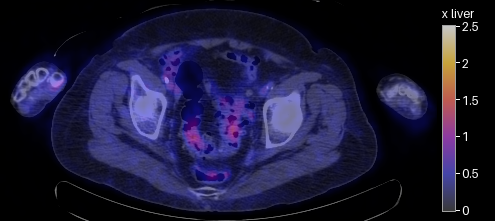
PET/CT with FDG, axial slice; PET fused with CT.
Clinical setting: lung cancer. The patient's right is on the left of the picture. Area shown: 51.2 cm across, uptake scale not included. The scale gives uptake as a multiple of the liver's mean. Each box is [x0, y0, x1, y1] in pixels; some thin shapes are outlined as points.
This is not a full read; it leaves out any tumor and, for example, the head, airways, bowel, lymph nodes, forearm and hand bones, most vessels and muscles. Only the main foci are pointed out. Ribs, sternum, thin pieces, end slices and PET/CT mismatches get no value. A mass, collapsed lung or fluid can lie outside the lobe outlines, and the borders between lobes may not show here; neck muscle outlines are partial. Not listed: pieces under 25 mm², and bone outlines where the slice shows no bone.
Pelvis.
Left external iliac or femoral artery at [266, 82, 274, 89]. Right external iliac or femoral artery at [162, 76, 167, 82]. The left external iliac or femoral vein is at [259, 87, 267, 97]. Right external iliac or femoral vein: [167, 81, 173, 90]. The left gluteus maximus is at outline 335,141 337,155 332,163 252,195 231,194 232,189 251,173 314,145, mean uptake 0.3 times the liver's. Right gluteus maximus, outline 96,127 159,163 184,187 185,194 161,189 132,172 97,158 89,147, mean uptake 0.3 times the liver's. Left gluteus medius [306, 94, 342, 144]: mean uptake 0.3 times the liver's. The right gluteus medius is at [89, 79, 116, 131], mean uptake 0.4 times the liver's. The left gluteus minimus is at outline 309,90 317,93 317,115 308,132 301,139 292,142 308,109, mean uptake 0.3 times the liver's. The right gluteus minimus is at [113, 76, 133, 129], mean uptake 0.3 times the liver's. Left iliopsoas [270, 73, 311, 96]: mean uptake 0.3 times the liver's. Right iliopsoas [128, 63, 163, 91]: mean uptake 0.4 times the liver's. Left ilium and acetabulum, [264, 91, 302, 147], mean uptake 0.3 times the liver's. Right ilium and acetabulum [129, 75, 166, 139]: mean uptake 0.4 times the liver's. Coccyx or lowest sacrum at [188, 187, 224, 197].